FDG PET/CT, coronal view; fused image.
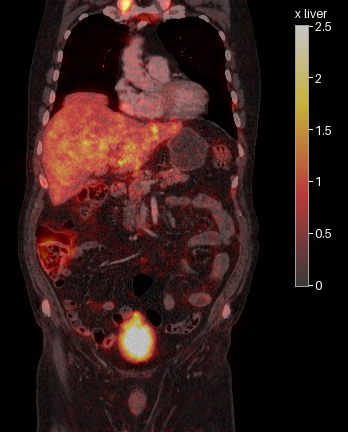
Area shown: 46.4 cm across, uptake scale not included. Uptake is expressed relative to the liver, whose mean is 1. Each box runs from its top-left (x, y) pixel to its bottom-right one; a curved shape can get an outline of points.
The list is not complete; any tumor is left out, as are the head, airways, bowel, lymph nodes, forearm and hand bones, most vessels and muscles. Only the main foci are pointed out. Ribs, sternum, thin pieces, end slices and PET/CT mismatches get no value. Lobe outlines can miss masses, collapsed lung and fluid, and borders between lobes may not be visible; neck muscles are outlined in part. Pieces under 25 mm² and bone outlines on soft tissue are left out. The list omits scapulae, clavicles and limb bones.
The plane lies in the middle of the trunk.
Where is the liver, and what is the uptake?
At (42, 101) to (181, 205); here 1.0 times the whole liver's mean.
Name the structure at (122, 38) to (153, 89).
Aorta, mean uptake 0.5 times the liver's.
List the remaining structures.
Myocardium: (156, 77) to (207, 119); mean uptake 0.3 times the liver's
Right middle lobe: (56, 68) to (117, 109); mean uptake 0.1 times the liver's
Right ribs: (103, 6) to (114, 18) and (79, 14) to (87, 20) and (65, 30) to (69, 38) and (58, 51) to (62, 61) and (53, 69) to (58, 80) and (49, 91) to (55, 102) and (43, 111) to (48, 123) and (37, 141) to (40, 153) and (39, 175) to (47, 187)
Sternum: (122, 4) to (158, 18)
Main pulmonary artery: (145, 55) to (168, 81); mean uptake 0.3 times the liver's
Left hip bone: (223, 305) to (228, 316)
Right atrium: (112, 76) to (146, 118); mean uptake 0.5 times the liver's
Left ribs: (172, 6) to (183, 18) and (199, 15) to (207, 20) and (219, 32) to (224, 39) and (225, 51) to (229, 60) and (225, 70) to (230, 80) and (231, 91) to (236, 103) and (234, 113) to (238, 126) and (239, 146) to (242, 155) and (231, 177) to (236, 187)
Left lower lobe: (229, 132) to (236, 138)
Right upper lobe: (61, 15) to (127, 72); mean uptake 0.1 times the liver's
Portal and splenic vein: (140, 180) to (155, 190) and (110, 144) to (116, 149)
Stomach: (167, 127) to (207, 170); mean uptake 0.2 times the liver's
Right hip bone: (42, 300) to (48, 314)
Left upper lobe: (157, 17) to (236, 132); mean uptake 0.1 times the liver's
Left ventricle: (170, 83) to (200, 113); mean uptake 0.3 times the liver's
Right lower lobe: (51, 96) to (62, 115)
Right ventricle: (142, 92) to (163, 119); mean uptake 0.5 times the liver's
Pancreas: (124, 175) to (147, 228) and (159, 169) to (187, 186); mean uptake 0.6 times the liver's
Gallbladder: (84, 179) to (95, 184)
There is a focus of increased uptake in the chest, right of the midline, next to the sternum (peak uptake 2.1 times the liver's mean), at (121, 0) to (130, 11).
There is also increased uptake at (123, 319) to (149, 357) (peak over 2.5 x liver, where the scale ends).